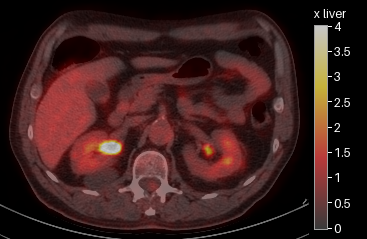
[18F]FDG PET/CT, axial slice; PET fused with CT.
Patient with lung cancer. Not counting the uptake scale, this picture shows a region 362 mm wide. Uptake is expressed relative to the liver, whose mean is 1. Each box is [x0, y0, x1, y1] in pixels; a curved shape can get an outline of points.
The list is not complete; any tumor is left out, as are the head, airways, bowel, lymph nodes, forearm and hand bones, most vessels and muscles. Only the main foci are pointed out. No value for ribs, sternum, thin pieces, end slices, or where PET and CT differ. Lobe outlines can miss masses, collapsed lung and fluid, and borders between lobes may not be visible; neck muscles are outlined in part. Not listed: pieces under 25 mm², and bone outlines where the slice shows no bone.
Abdomen.
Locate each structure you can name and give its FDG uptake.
Gallbladder [85, 80, 108, 102]: about 0.6 x liver. Left kidney, [182, 130, 242, 180], about 1.1 x liver. Right kidney, [70, 131, 113, 173], about 1.3 x liver. Liver [34, 57, 124, 168] and [131, 57, 175, 67]: mean uptake on this slice 1.1 times the whole liver's mean. Pancreas [130, 85, 162, 111]: about 0.7 x liver. The stomach with its contents is at [131, 62, 210, 89], about 0.5 x liver. The aorta is at [148, 121, 172, 144], about 0.8 x liver. IVC: [125, 115, 142, 126]. Left paraspinal muscles [158, 195, 224, 219]: about 0.3 x liver. The right paraspinal muscles are at [73, 195, 143, 218], about 0.3 x liver. The vertebrae (parts of two levels) are at outline 146,151 162,155 167,169 166,182 180,193 168,191 164,201 161,201 161,195 156,191 162,183 153,176 145,176 137,181 142,191 135,201 131,190 119,191 131,184 135,159 and [146, 209, 153, 214], about 0.6 x liver. The right ribs are at [28, 125, 32, 138] and [46, 171, 56, 181] and [83, 190, 97, 195]. The left ribs are at [273, 139, 278, 151] and [244, 176, 254, 185] and [203, 194, 216, 198].
On PET there is increased uptake at [205, 146, 211, 153], in or next to the left kidney (up to 3.1 x liver). Increased uptake in or close to the right kidney lies at [97, 140, 121, 154]; peak above the display maximum of 4 x liver.